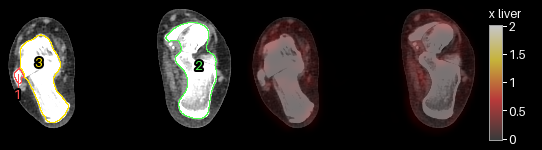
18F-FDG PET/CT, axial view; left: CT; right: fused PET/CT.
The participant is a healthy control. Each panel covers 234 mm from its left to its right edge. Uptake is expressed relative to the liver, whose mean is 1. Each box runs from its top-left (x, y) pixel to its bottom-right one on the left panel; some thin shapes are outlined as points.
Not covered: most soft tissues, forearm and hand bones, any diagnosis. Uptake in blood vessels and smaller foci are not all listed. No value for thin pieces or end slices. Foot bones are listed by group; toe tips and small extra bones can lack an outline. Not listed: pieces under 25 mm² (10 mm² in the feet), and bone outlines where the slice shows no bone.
Ankle or foot level.
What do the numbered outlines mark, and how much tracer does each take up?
1: right fibula
2: left tarsal bones, mean uptake 0.1 times the liver's
3: right tarsal bones, mean uptake 0.1 times the liver's